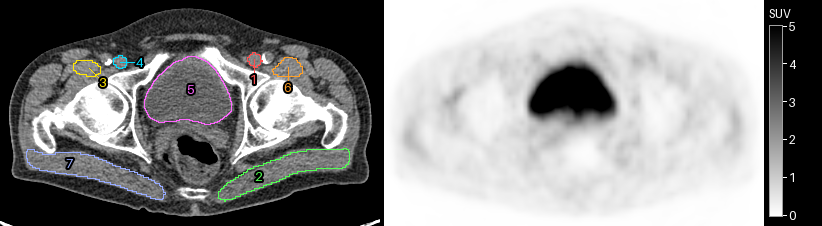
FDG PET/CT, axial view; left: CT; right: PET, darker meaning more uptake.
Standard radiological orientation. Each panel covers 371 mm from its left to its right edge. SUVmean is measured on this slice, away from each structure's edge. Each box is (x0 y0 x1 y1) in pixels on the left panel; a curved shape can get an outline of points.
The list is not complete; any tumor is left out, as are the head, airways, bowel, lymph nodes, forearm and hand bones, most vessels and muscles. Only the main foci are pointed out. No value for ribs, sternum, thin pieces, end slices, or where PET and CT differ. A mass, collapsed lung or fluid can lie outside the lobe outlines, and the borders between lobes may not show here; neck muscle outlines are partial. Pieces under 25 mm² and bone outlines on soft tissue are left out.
The slice passes through the pelvis.
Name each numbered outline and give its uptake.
1: left femoral vein
2: left gluteus maximus, SUVmean 0.5
3: right iliopsoas, SUVmean 0.6
4: right femoral vein
5: urinary bladder, peak above SUV 5, the top of the scale
6: left iliopsoas, SUVmean 0.8
7: right gluteus maximus, SUVmean 0.5
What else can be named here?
Left femoral artery: (261 52 272 64)
Right femoral artery: (101 54 111 64)
Left hip bone: outline 209,46 217,49 227,62 249,71 262,72 268,77 266,84 264,82 259,90 255,88 249,94 249,99 252,98 257,116 264,125 281,131 285,129 283,131 288,136 282,141 250,151 233,162 233,155 244,136 243,100 239,88 196,56; SUVmean 0.7
Right hip bone around the acetabulum: outline 160,52 168,52 169,57 135,92 134,131 145,151 145,158 132,151 96,142 90,137 90,132 111,128 123,107 120,95 106,84 107,78 118,72 142,68; SUVmean 0.6
Coccyx or lowest sacrum: (180 188 206 198)
Left femur: (250 79 346 147); SUVmean 0.4
Right femur: (33 82 127 152); SUVmean 0.4